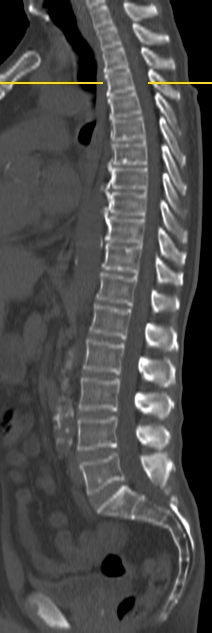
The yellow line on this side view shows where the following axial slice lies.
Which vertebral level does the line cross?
The line runs through the body of T4.
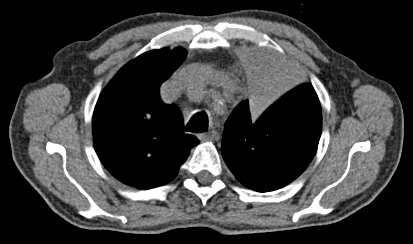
Axial CT, soft-tissue window.
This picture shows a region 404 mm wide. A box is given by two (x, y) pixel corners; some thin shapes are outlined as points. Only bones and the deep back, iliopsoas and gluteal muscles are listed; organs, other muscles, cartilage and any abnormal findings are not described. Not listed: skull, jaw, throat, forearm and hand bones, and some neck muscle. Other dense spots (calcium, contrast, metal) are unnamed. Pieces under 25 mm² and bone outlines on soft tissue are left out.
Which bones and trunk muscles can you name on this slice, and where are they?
T4: (188, 142)-(220, 175) and outline (185, 181) (198, 187) (211, 187) (219, 182) (224, 186) (210, 195) (204, 203) (192, 189) (185, 186). Left rib 2 at (262, 36)-(283, 52). Left rib 3 at (312, 78)-(329, 110). Left rib 4: (316, 133)-(328, 163). Left rib 5: (236, 184)-(300, 201). The right rib 2 is at (135, 38)-(157, 57). The right rib 3 is at (85, 85)-(100, 121). Right rib 4: (87, 148)-(104, 177). Right rib 5 at (127, 187)-(167, 198). Sternum: (190, 24)-(229, 49). The left scapula is at outline (365, 141) (369, 142) (368, 150) (353, 153) (344, 177) (326, 190) (320, 199) (320, 204) (331, 210) (326, 213) (303, 213) (293, 220) (294, 213) (308, 207) (325, 188) (343, 175) (352, 146). The right scapula is at outline (48, 142) (64, 148) (68, 174) (91, 199) (107, 213) (124, 216) (125, 221) (105, 214) (88, 217) (80, 213) (89, 206) (89, 202) (66, 175) (62, 156) (47, 150). The left paraspinal muscles are at (210, 193)-(243, 215). Right paraspinal muscles: (167, 192)-(200, 214).